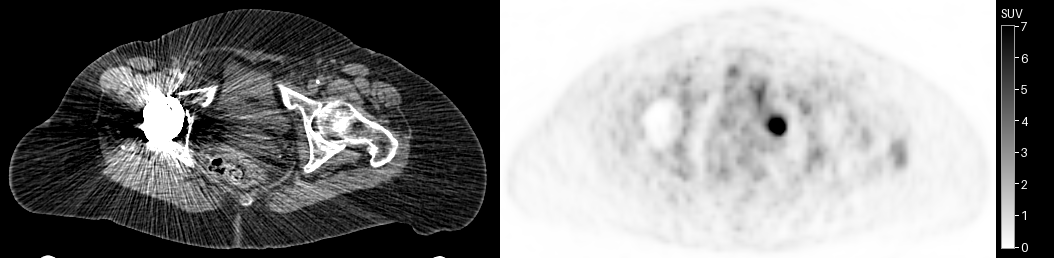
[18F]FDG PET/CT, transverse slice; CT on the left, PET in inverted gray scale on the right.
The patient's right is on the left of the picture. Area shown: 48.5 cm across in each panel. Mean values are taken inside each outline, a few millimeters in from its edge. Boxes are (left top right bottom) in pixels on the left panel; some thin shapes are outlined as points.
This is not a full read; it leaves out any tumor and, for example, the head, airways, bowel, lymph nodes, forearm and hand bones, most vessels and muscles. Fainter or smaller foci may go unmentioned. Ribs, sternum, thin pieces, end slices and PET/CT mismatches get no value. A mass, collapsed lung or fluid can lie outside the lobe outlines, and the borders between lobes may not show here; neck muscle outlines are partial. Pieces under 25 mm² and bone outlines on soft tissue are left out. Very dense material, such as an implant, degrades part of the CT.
Pelvis.
The urinary bladder is at (220 76 286 140), peak above SUV 7, the top of the scale. Left femoral artery: (317 76 325 84). The right femoral artery is at (172 70 182 78). Left femoral vein at (308 79 318 92). Right femoral vein: (183 76 191 83). Left gluteus maximus (269 168 393 212): SUVmean 0.8. Right gluteus maximus (105 150 218 210): SUVmean 0.8. Left iliopsoas (328 79 365 110): SUVmean 1.1. Left acetabulum, superior pubic ramus and ischium, outline 277,84 321,102 321,112 313,116 310,126 314,131 321,131 326,138 344,144 341,150 310,172 305,172 311,153 303,116 298,109 291,109 283,103, SUVmean 2.0. Right hip bone (146 79 218 166): SUVmean 1.4. Coccyx or lowest sacrum: (242 196 251 204). The left femur is at (316 100 397 166), SUVmean 1.0. The right femur is at (140 94 184 142), SUVmean 0.4.
On PET there is increased uptake at (256 90 262 103) and (265 114 286 136), in or next to the urinary bladder (brightest of these: peak above SUV 7, the top of the scale).